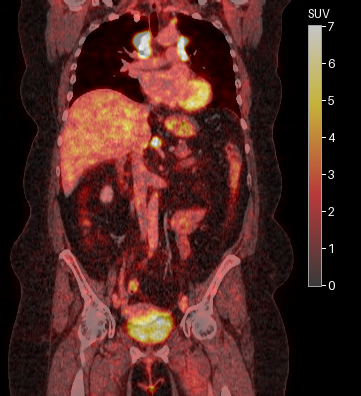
FDG PET/CT, coronal reformat; fused image.
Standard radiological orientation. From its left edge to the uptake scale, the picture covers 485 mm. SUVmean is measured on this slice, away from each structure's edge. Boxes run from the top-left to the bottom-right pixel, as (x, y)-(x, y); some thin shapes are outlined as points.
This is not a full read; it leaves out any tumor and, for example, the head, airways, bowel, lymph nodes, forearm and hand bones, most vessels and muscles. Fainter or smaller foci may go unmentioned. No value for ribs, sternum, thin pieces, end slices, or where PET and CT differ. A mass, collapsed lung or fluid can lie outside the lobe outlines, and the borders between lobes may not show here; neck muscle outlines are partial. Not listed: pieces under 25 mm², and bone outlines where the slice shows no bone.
The plane lies in the middle of the trunk.
Structures:
- Urinary bladder: (130, 319)-(170, 342); peak above SUV 7, the top of the scale
- Right kidney: (100, 186)-(111, 202)
- Liver: (60, 90)-(150, 196); SUVmean 3.2
- Left lower lobe: (235, 111)-(239, 115)
- Right lower lobe: (70, 79)-(140, 104); SUVmean 0.6
- Right middle lobe: (76, 66)-(135, 82); SUVmean 0.6
- Left upper lobe: (177, 15)-(237, 110); SUVmean 0.7
- Right upper lobe: (77, 15)-(146, 67); SUVmean 0.5
- Pancreas: (174, 143)-(189, 157); SUVmean 1.9
- Stomach: (165, 114)-(199, 138); SUVmean 3.3
- Myocardium: (180, 77)-(210, 110); SUVmean 5.1
- Left atrium: (143, 69)-(187, 102); SUVmean 2.4
- Left ventricle: (180, 83)-(200, 104); SUVmean 3.3
- Aorta: (147, 193)-(158, 245) and (157, 30)-(178, 46); SUVmean 2.4
- Left iliac artery: (182, 295)-(187, 299)
- Right iliac artery: (112, 295)-(116, 299)
- Right common iliac artery: (149, 248)-(152, 254)
- Left external iliac or femoral vein: (178, 300)-(187, 311); SUVmean 2.9
- Right iliac vein: (112, 300)-(119, 307)
- Inferior vena cava: (132, 146)-(146, 237) and (136, 101)-(158, 123); SUVmean 2.3
- Portal and splenic vein: (169, 146)-(173, 151) and (110, 139)-(117, 142)
- Pulmonary artery: (133, 47)-(179, 68); SUVmean 2.4
- Left gluteus medius: (228, 268)-(243, 312); SUVmean 1.4
- Right gluteus medius: (51, 263)-(70, 324); SUVmean 1.3
- Left gluteus minimus: (216, 274)-(229, 316); SUVmean 1.2
- Right gluteus minimus: (68, 270)-(81, 322); SUVmean 1.0
- Left iliopsoas: outline (219, 261) (222, 262) (214, 279) (209, 283) (200, 301) (191, 305) (188, 301) (191, 285) (193, 287) (204, 280) and (207, 342)-(218, 359) and (218, 327)-(222, 335); SUVmean 1.1
- Right iliopsoas: (80, 267)-(115, 305) and (84, 349)-(90, 359); SUVmean 1.1
- Left ilium and acetabulum: outline (229, 253) (237, 257) (238, 264) (227, 269) (222, 279) (219, 280) (212, 297) (211, 312) (199, 316) (193, 326) (190, 325) (189, 335) (185, 335) (180, 329) (180, 323) (185, 312) (190, 306) (195, 306) (202, 301) (210, 283) (215, 279) (221, 263); SUVmean 1.3
- Left pubic bone: (154, 345)-(168, 361)
- Right ilium and acetabulum: outline (63, 250) (70, 251) (83, 279) (97, 299) (111, 313) (115, 328) (111, 337) (108, 335) (108, 327) (102, 324) (98, 318) (82, 316) (84, 297) (80, 294) (80, 287) (71, 268) (62, 258) (59, 258); SUVmean 1.4
- Right pubic bone: (129, 345)-(144, 361)
- Left clavicle: (199, 0)-(205, 5)
- Right clavicle: (103, 0)-(111, 5)
- Left femur: (192, 313)-(215, 339) and (221, 385)-(230, 395); SUVmean 0.8
- Right femur: outline (87, 313) (98, 313) (102, 317) (105, 333) (102, 339) (91, 342) (84, 349) (81, 368) (83, 395) (70, 395) (74, 377) (81, 367) (78, 328) (82, 317); SUVmean 0.9
- Left humerus: (230, 0)-(247, 5)
- Right humerus: (63, 0)-(84, 5); SUVmean 0.8
- Right scapula: (69, 6)-(80, 10) and (91, 0)-(97, 5)
- Right ribs: (109, 15)-(117, 20) and (89, 24)-(97, 31) and (79, 38)-(84, 44) and (75, 49)-(79, 55) and (71, 64)-(75, 68) and (70, 75)-(75, 83) and (68, 92)-(72, 100) and (62, 111)-(67, 119) and (58, 137)-(61, 145) and (56, 167)-(58, 175)
- Left ribs: (192, 15)-(200, 18) and (213, 21)-(220, 27) and (225, 38)-(231, 42) and (230, 51)-(234, 57) and (232, 66)-(236, 70) and (235, 81)-(239, 87) and (237, 96)-(241, 104) and (241, 120)-(245, 128) and (246, 145)-(248, 153) and (247, 175)-(250, 183)
Focal uptake in the chest, right of the midline, next to the right upper lobe and the pulmonary artery, at (133, 32)-(150, 57): peak above SUV 7, the top of the scale. A focus of increased uptake lies in the chest, left of the midline, next to the left upper lobe and the pulmonary artery, at (177, 36)-(187, 59); peak above SUV 7, the top of the scale.
There is increased uptake at (150, 137)-(159, 147) (peak above SUV 7, the top of the scale).